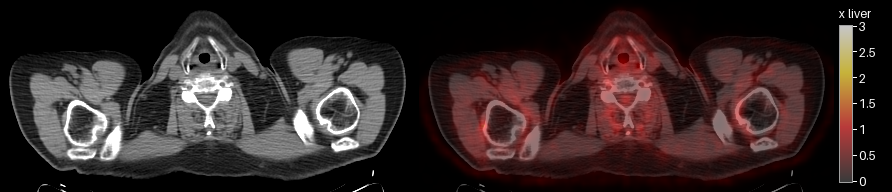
FDG PET/CT, transverse slice; CT on the left, PET fused with CT on the right.
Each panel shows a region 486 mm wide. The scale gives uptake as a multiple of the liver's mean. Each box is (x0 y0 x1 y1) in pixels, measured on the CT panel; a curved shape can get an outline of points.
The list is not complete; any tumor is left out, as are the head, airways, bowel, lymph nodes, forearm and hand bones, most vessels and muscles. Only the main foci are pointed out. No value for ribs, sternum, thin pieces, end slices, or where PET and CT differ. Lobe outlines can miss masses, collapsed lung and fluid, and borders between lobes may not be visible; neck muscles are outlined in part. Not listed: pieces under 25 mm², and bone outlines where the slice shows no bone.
The slice passes through the middle of the neck.
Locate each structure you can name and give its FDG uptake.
| Structure | Location | Uptake |
|---|---|---|
| left paraspinal muscles (part) | (217 113 234 135) | - |
| right paraspinal muscles (part) | (182 119 194 134) | - |
| left clavicle | (295 111 313 143) | about 0.2 x liver |
| right clavicle | (101 128 119 157) | - |
| left humerus | (316 87 359 134) | about 0.2 x liver |
| right humerus | (64 100 106 146) | about 0.2 x liver |
| left scapula | (332 136 357 150) | - |
| right scapula | (68 146 94 158) | about 0.4 x liver |
| cervical vertebrae (parts of two levels) | outline 207,76 215,80 225,76 225,81 232,84 229,87 230,92 216,88 210,91 195,90 191,93 205,108 214,104 209,113 196,102 188,102 182,98 182,88 185,87 189,92 193,87 186,85 186,80 193,81 and (215 90 230 103) and (205 114 213 127) | about 0.3 x liver |